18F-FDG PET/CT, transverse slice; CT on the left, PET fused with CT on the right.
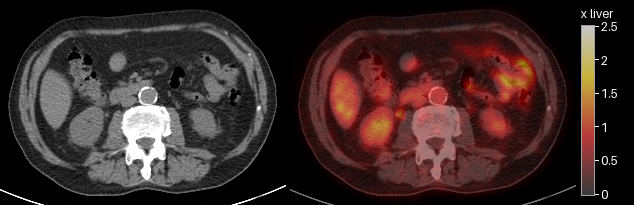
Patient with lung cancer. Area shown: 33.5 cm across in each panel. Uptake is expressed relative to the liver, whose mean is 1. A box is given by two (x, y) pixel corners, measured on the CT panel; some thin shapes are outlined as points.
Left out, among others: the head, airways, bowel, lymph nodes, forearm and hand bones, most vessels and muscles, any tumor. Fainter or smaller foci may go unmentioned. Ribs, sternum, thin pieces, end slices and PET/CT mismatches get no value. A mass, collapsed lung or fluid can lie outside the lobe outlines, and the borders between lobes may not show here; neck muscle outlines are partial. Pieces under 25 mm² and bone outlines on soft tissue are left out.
Abdominal level.
[{"structure": "left kidney", "location": "(190, 107)-(219, 137)", "uptake": "mean uptake 0.9 times the liver's"}, {"structure": "right kidney", "location": "(69, 106)-(102, 146)", "uptake": "mean uptake 1.1 times the liver's"}, {"structure": "liver", "location": "(39, 69)-(72, 128)", "uptake": "mean uptake on this slice 1.1 times the whole liver's mean"}, {"structure": "aorta", "location": "(138, 87)-(156, 102)", "uptake": "mean uptake 0.9 times the liver's"}, {"structure": "inferior vena cava", "location": "(121, 96)-(136, 106)"}, {"structure": "left deep back muscles", "location": "(153, 154)-(204, 184)", "uptake": "mean uptake 0.3 times the liver's"}, {"structure": "right deep back muscles", "location": "(91, 159)-(139, 185)", "uptake": "mean uptake 0.3 times the liver's"}, {"structure": "left psoas", "location": "(170, 111)-(183, 143)"}, {"structure": "right psoas", "location": "(106, 114)-(122, 148)", "uptake": "mean uptake 0.3 times the liver's"}, {"structure": "vertebrae (parts of two levels)", "location": "(123, 106)-(165, 164) and (141, 148)-(159, 178) and (133, 149)-(142, 158)"}]